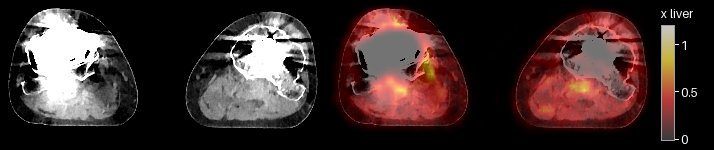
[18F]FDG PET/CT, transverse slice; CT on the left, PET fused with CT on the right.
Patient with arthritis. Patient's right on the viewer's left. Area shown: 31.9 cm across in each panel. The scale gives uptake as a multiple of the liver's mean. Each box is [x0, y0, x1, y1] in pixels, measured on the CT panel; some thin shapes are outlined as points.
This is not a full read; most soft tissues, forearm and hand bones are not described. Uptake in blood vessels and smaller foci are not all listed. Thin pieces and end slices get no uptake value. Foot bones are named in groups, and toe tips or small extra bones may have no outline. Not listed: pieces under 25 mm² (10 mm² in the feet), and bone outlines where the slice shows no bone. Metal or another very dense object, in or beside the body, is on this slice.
At or near the knees.
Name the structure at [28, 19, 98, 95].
Right tibia, mean uptake 0.1 times the liver's.
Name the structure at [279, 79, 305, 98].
Left fibula, mean uptake 0.1 times the liver's.
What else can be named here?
Left tibia: [234, 24, 304, 87]; mean uptake 0.1 times the liver's